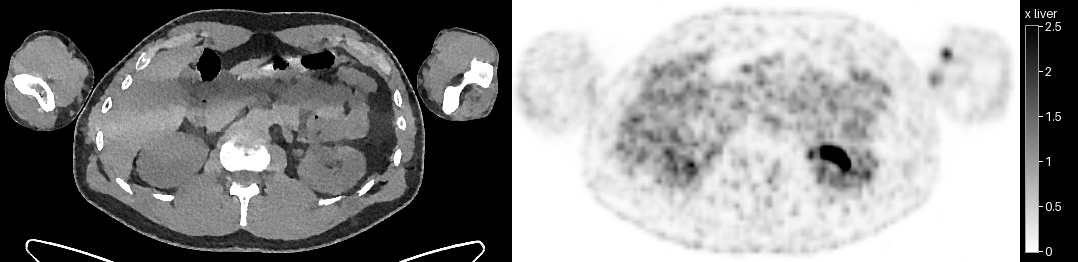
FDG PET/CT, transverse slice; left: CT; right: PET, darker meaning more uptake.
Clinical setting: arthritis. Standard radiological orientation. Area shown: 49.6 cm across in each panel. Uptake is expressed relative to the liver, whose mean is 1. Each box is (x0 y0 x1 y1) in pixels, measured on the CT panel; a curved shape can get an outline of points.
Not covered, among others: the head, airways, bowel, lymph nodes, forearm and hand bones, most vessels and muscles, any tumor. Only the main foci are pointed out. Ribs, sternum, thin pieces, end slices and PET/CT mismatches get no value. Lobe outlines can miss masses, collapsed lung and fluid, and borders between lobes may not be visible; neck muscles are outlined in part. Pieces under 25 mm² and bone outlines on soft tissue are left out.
Abdomen.
| Structure | Location | Uptake |
|---|---|---|
| gallbladder | (176 68 197 93) | about 0.8 x liver |
| left kidney | (298 146 366 193) | about 1.3 x liver |
| right kidney | (136 134 206 181) | about 1.1 x liver |
| liver | outline 189,46 197,48 197,56 178,74 175,80 178,90 168,82 149,79 142,90 129,97 129,102 138,109 166,102 180,103 185,108 182,121 171,132 138,148 132,157 128,176 118,175 107,159 104,139 104,128 112,109 161,54 178,53 and (232 59 263 73) | here 1.0 times the whole liver's mean |
| pancreas | (212 83 277 108) | about 0.7 x liver |
| stomach with its contents | (247 50 337 78) | about 0.3 x liver |
| aorta | (245 109 269 128) | about 0.9 x liver |
| IVC | (206 106 234 130) | about 0.6 x liver |
| left paraspinal muscles | (251 192 330 236) | about 0.2 x liver |
| right paraspinal muscles | (146 194 237 233) | about 0.2 x liver |
| left psoas muscle | (271 147 283 176) | - |
| right psoas muscle | (204 150 219 177) | - |
| left humerus | (444 57 493 113) | about 0.1 x liver |
| right humerus | (14 73 54 110) | about 0.2 x liver |
| vertebra | (219 148 268 170) and outline 232,185 241,189 252,185 258,188 258,193 253,194 246,205 244,225 239,224 241,202 229,191 | - |
| right ribs | (137 54 150 68) and (123 75 131 88) and (103 97 111 111) and (97 132 102 148) and (117 178 131 193) and (154 194 173 200) | - |
| left ribs | (394 90 400 105) and (397 117 405 128) and (394 149 400 165) and (360 180 373 194) and (319 197 340 204) | - |
Increased uptake in or close to the left kidney lies at (308 145 338 173); peak above the display maximum of 2.5 x liver. Increased uptake in or close to the right kidney lies at (176 163 181 167); peak above the display maximum of 2.5 x liver.